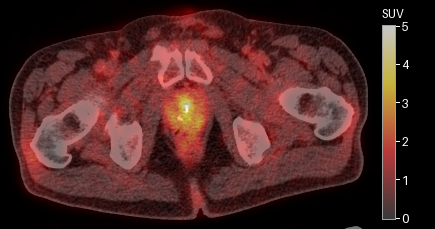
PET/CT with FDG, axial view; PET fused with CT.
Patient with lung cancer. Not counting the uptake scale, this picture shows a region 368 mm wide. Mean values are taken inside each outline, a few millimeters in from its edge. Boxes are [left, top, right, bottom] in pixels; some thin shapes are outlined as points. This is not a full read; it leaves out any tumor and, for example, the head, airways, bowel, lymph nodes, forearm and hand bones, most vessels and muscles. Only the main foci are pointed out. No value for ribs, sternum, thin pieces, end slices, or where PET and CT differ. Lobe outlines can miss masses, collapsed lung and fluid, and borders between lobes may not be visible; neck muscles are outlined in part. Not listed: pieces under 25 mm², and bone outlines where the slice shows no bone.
The slice passes through the pelvis.
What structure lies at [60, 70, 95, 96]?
Right iliopsoas, SUVmean 0.8.
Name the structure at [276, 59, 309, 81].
Left iliopsoas, SUVmean 0.8.
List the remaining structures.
Left gluteus maximus: [209, 145, 347, 198]; SUVmean 0.6
Right femoral artery: [96, 60, 104, 70]
Left ischium: [233, 116, 269, 164]; SUVmean 1.0
Left pubic bone: [185, 48, 212, 84]; SUVmean 1.2
Left femur: [278, 86, 353, 139]; SUVmean 0.5
Right gluteus maximus: [39, 167, 173, 199]; SUVmean 0.6
Right ischium: [109, 122, 141, 169]; SUVmean 0.8
Right pubic bone: [151, 45, 182, 87]; SUVmean 1.3
Right femur: [31, 93, 104, 167]; SUVmean 0.5